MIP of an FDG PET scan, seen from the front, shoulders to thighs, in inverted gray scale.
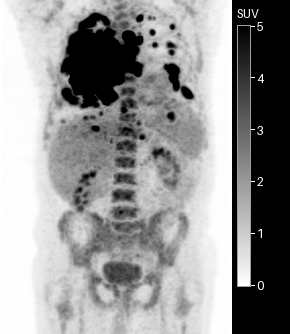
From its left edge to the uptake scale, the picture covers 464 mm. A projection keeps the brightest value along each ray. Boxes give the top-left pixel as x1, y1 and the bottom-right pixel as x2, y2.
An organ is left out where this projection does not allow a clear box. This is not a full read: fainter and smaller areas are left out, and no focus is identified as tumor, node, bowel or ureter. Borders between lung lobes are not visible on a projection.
From top to bottom:
- Spleen: x1=147 y1=99 x2=203 y2=162; projected value about SUV 2.0
- Liver: x1=47 y1=105 x2=153 y2=208; projected value about SUV 2.2
- Left kidney: x1=144 y1=137 x2=185 y2=195; peak over SUV 5, where the scale ends
- Right kidney: x1=66 y1=164 x2=101 y2=217; peak over SUV 5, where the scale ends
- Urinary bladder: x1=99 y1=260 x2=147 y2=292; peak SUV 4.2 in this picture
An area of increased uptake lies in the chest, covering x1=58 y1=11 x2=144 y2=108; peak over SUV 5, where the scale ends. A focus of increased uptake lies in the chest, left of the midline, at x1=165 y1=62 x2=180 y2=84; peak over SUV 5, where the scale ends. Focal uptake in the left lung field, in or next to the left lower lobe, at x1=171 y1=79 x2=179 y2=91: peak over SUV 5, where the scale ends. A focus of increased uptake lies in the left lung field, in or next to the left upper lobe, at x1=161 y1=62 x2=167 y2=70; peak over SUV 5, where the scale ends. There is a focus of increased uptake over the liver (peak over SUV 5, where the scale ends), at x1=91 y1=125 x2=98 y2=131. There is a focus of increased uptake in the left lung field, in or next to the left upper lobe (peak over SUV 5, where the scale ends), at x1=148 y1=28 x2=154 y2=36.
There is also increased uptake at x1=138 y1=134 x2=144 y2=139 on this projection (peak over SUV 5, where the scale ends).